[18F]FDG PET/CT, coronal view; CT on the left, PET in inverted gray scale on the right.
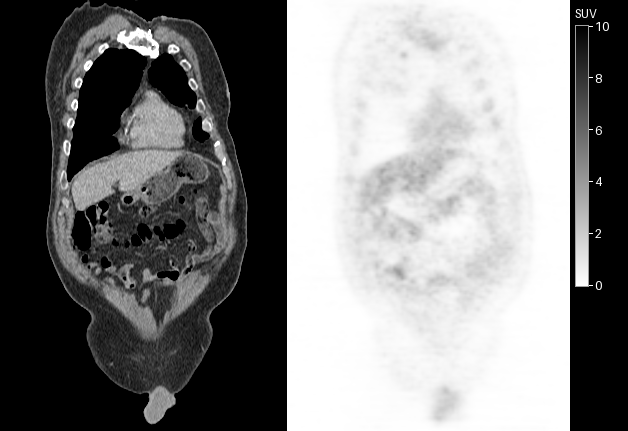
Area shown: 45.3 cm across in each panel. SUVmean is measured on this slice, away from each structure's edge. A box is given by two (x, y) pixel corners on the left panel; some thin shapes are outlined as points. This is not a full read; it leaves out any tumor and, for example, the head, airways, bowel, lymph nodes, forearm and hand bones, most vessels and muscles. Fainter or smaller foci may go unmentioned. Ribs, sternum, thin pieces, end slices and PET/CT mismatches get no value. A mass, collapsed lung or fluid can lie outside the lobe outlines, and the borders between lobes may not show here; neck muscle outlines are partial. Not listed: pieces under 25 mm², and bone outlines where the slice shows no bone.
The plane lies in the front part of the trunk.
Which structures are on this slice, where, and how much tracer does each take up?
| Structure | Location | Uptake |
|---|---|---|
| liver | (71, 150)-(180, 209) | mean SUV 2.4 |
| lower lobe of the right lung | (67, 135)-(117, 179) | mean SUV 0.2 |
| middle lobe of the right lung | (73, 101)-(128, 138) | mean SUV 0.3 |
| upper lobe of the left lung | (148, 54)-(194, 108) | mean SUV 0.5 |
| upper lobe of the right lung | (78, 49)-(145, 102) | mean SUV 0.6 |
| stomach with its contents | (120, 154)-(208, 205) | mean SUV 1.0 |
| right ventricle | (130, 92)-(184, 147) | mean SUV 1.7 |
| sternum | (124, 28)-(158, 57) | - |
| right ribs | (99, 43)-(107, 51) and (84, 60)-(91, 70) and (75, 79)-(81, 87) and (71, 99)-(77, 110) and (67, 120)-(73, 126) and (63, 141)-(70, 155) and (60, 172)-(65, 181) | - |
| left ribs | (168, 45)-(178, 51) and (181, 60)-(190, 68) and (189, 79)-(196, 89) and (196, 99)-(204, 110) and (209, 124)-(211, 128) and (214, 142)-(218, 145) | - |